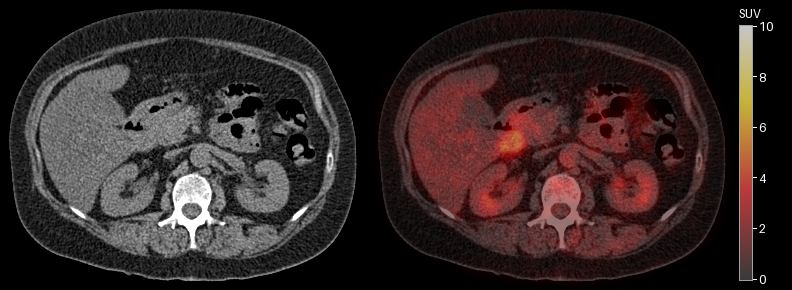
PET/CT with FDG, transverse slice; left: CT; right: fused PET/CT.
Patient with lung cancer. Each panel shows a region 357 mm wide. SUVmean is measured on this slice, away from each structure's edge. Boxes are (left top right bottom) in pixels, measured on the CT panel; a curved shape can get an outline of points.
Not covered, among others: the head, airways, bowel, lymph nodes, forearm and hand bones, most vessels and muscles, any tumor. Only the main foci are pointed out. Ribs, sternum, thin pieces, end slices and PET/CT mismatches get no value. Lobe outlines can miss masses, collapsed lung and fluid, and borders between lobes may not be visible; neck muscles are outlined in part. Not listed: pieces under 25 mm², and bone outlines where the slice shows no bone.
The slice passes through the abdomen.
Anatomy and uptake:
- Gallbladder: (98 94 123 123); mean SUV 1.0
- Left kidney: (235 160 288 211); mean SUV 2.4
- Right kidney: (101 163 154 216); mean SUV 2.3
- Liver: (40 64 134 211); mean SUV 1.8
- Pancreas: (155 106 197 145); mean SUV 1.8
- Stomach with its contents: (141 91 186 120); mean SUV 1.3
- Aorta: (190 144 209 167); mean SUV 2.2
- IVC: (164 149 179 157)
- Left paraspinal muscles: (198 223 271 257); mean SUV 1.4
- Right paraspinal muscles: (113 225 188 254); mean SUV 0.9
- Left psoas muscle: (215 186 223 208)
- Right psoas muscle: (161 189 169 208)
- Vertebra: outline 189,174 197,174 208,183 211,197 205,210 216,220 209,224 206,219 194,229 196,247 190,247 189,229 177,220 173,227 171,222 160,225 174,214 172,192 175,183; mean SUV 2.4
- Right rib: (71 208 83 217)
- Left ribs: (327 152 333 170) and (294 206 306 219)
Further areas of uptake in the abdomen or pelvis: (131 130 153 152); SUV up to 5.2 here.